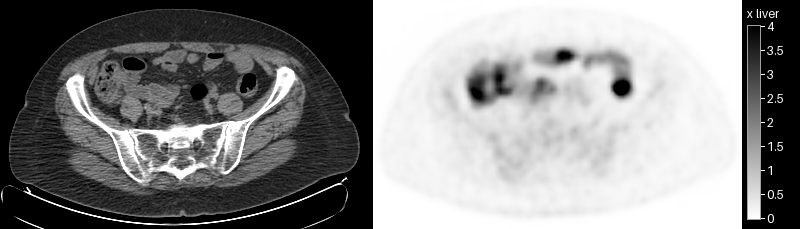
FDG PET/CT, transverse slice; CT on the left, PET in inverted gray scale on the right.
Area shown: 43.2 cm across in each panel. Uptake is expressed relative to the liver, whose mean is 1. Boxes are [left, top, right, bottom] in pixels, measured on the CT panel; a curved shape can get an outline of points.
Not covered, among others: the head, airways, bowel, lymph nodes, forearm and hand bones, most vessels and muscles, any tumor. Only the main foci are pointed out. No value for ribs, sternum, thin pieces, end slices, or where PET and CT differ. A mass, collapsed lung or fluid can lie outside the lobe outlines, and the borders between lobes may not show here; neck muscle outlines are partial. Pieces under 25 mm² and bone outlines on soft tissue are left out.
Pelvis.
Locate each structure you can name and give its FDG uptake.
| Structure | Location | Uptake |
|---|---|---|
| left iliac artery | [210, 92, 218, 98] | - |
| right iliac artery | [144, 104, 149, 109] | - |
| left iliac vein | [206, 105, 212, 113] | - |
| right iliac vein | [147, 108, 155, 116] | - |
| left deep back muscles | [187, 172, 212, 186] | mean uptake 0.3 times the liver's |
| right deep back muscles | [153, 174, 176, 189] | mean uptake 0.4 times the liver's |
| left gluteus maximus | [225, 140, 293, 184] | mean uptake 0.2 times the liver's |
| right gluteus maximus | [70, 151, 134, 190] | mean uptake 0.3 times the liver's |
| left gluteus medius | [244, 90, 302, 154] | mean uptake 0.3 times the liver's |
| right gluteus medius | outline 63,103 111,143 116,152 115,160 107,159 66,135 59,114 59,106 | mean uptake 0.4 times the liver's |
| left iliopsoas | [216, 86, 273, 119] | mean uptake 0.3 times the liver's |
| right psoas | [121, 96, 141, 119] | mean uptake 0.5 times the liver's |
| right iliacus | outline 91,107 126,126 118,129 107,125 94,114 | - |
| left ilium | outline 282,67 293,72 294,78 290,87 277,103 250,123 237,164 229,172 221,173 218,168 223,158 227,123 243,121 263,107 275,90 278,70 | mean uptake 0.7 times the liver's |
| right ilium | outline 76,74 83,77 83,93 92,113 115,130 130,131 135,155 146,174 143,184 124,170 112,137 80,113 74,105 66,84 | mean uptake 0.8 times the liver's |
| sacrum | [132, 122, 226, 179] | mean uptake 0.7 times the liver's |
There is increased uptake outside the named organs at [95, 65, 139, 104], [238, 73, 258, 97] and [160, 79, 173, 96] (brightest of these: peak above 4 times the liver's mean, the top of the scale). Uptake is also increased at [179, 49, 202, 63] (peak above 4 times the liver's mean, the top of the scale).